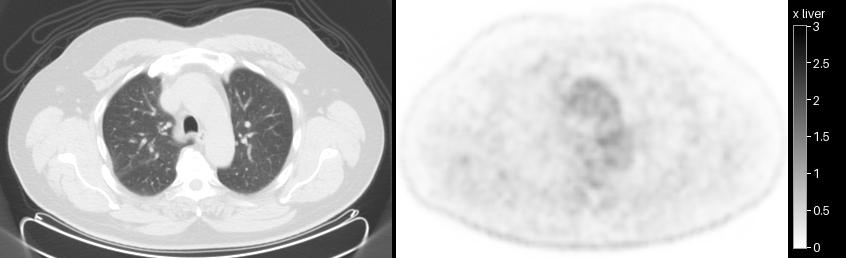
FDG PET/CT, transverse slice (lung window); CT on the left, PET in inverted gray scale on the right.
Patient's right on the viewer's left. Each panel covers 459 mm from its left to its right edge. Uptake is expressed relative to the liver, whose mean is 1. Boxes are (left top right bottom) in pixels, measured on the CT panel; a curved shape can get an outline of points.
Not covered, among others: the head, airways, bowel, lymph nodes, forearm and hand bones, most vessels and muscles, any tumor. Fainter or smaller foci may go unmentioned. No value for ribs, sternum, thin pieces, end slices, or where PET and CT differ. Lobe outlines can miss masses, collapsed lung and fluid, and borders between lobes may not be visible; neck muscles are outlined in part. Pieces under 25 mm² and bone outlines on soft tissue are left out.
The slice passes through the chest.
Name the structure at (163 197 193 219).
Right deep back muscles, mean uptake 0.5 times the liver's.
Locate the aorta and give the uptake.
At (183 79 234 165); mean uptake 0.8 times the liver's.
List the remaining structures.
Left upper lobe: (221 66 293 177); mean uptake 0.3 times the liver's
Right lower lobe: (116 162 175 196); mean uptake 0.3 times the liver's
Left scapula: outline 327,148 334,149 336,154 325,158 310,180 298,185 286,201 281,201 297,183 308,179 314,173 322,151
Left deep back muscles: (202 197 231 216); mean uptake 0.5 times the liver's
Left ribs: (244 62 264 74) and (284 87 298 113) and (293 130 299 149) and (276 165 291 187) and (209 172 219 184)
Vertebrae (parts of two levels): (181 151 208 170) and (166 171 220 199) and (197 209 200 215)
Right ribs: (123 67 141 82) and (95 98 105 121) and (97 138 106 159) and (102 166 118 192) and (172 170 182 185)
Right upper lobe: (102 72 192 174); mean uptake 0.3 times the liver's
Right scapula: outline 65,153 74,156 81,177 91,186 103,191 117,206 116,208 110,206 108,199 100,191 88,187 82,181 73,164 59,159 59,155
Left lower lobe: (217 162 274 196); mean uptake 0.3 times the liver's
Sternum: (169 48 221 71)